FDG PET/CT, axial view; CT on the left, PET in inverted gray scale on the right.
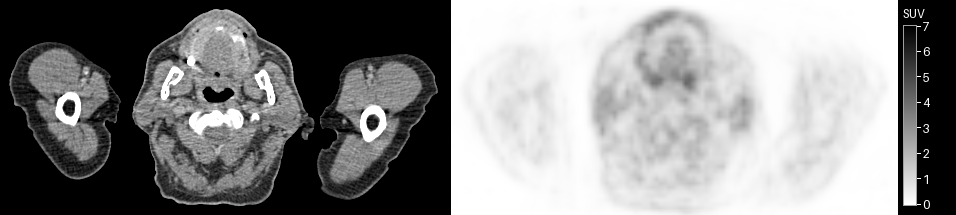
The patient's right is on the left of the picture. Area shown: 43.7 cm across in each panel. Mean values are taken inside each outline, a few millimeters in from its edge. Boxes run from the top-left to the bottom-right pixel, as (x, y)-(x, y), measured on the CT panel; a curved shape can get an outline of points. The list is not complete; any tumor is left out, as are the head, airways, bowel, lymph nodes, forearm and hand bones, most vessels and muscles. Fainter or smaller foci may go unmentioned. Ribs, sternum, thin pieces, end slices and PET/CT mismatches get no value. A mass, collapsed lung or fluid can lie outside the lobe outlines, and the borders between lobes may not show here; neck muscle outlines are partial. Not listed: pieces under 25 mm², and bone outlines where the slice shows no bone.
Level of the upper cervical spine.
On this slice:
- Left humerus: (360, 104)-(385, 142); mean SUV 0.5
- Right humerus: (56, 91)-(80, 125); mean SUV 0.8
- Cervical vertebrae (parts of two levels): (228, 109)-(243, 127) and (196, 111)-(227, 131) and (190, 112)-(198, 125) and (250, 114)-(258, 121)
Focal uptake at the level of the upper neck, left of the midline, in front of the spine, at (231, 74)-(242, 87): SUV up to 4.2 here.